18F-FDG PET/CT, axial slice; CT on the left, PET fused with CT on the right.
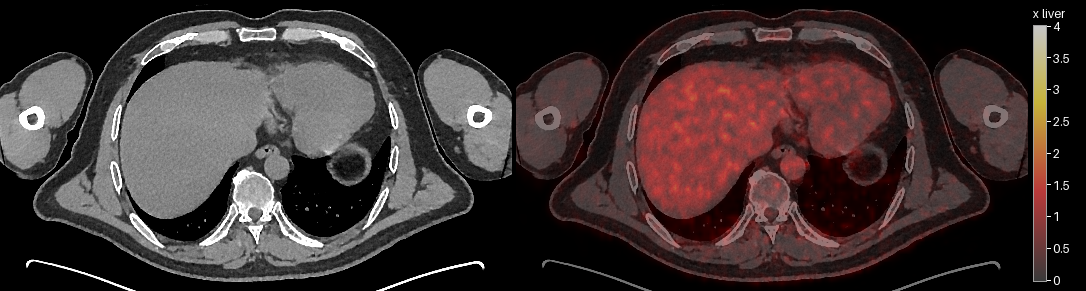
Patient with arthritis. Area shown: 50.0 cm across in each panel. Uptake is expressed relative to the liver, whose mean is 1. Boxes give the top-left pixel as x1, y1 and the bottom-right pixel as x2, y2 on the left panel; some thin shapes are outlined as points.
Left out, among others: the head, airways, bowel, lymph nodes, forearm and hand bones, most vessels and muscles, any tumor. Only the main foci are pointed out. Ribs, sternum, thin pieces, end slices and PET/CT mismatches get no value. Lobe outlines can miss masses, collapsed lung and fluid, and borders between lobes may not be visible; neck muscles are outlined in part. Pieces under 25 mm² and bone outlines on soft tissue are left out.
Level of the lung bases and upper abdomen.
| Structure | Location | Uptake |
|---|---|---|
| liver | x1=120 y1=60 x2=269 y2=217 | here 1.0 times the whole liver's mean |
| left lower lobe | x1=281 y1=146 x2=389 y2=236 | mean uptake 0.3 times the liver's |
| right lower lobe | outline 233,165 237,167 229,182 225,211 217,224 197,239 170,239 150,228 133,208 132,202 156,220 174,220 191,214 209,199 | mean uptake 0.3 times the liver's |
| right middle lobe | outline 155,57 162,59 160,68 157,72 147,76 130,93 133,82 141,69 | - |
| left upper lobe | x1=384 y1=139 x2=390 y2=145 | - |
| spleen | x1=335 y1=165 x2=340 y2=171 | - |
| myocardium | x1=292 y1=80 x2=374 y2=154 | mean uptake 0.6 times the liver's |
| left ventricle | x1=312 y1=90 x2=368 y2=134 | mean uptake 0.8 times the liver's |
| right ventricle | x1=272 y1=61 x2=356 y2=111 | mean uptake 0.8 times the liver's |
| aorta | x1=264 y1=154 x2=289 y2=179 | mean uptake 1.0 times the liver's |
| inferior vena cava | x1=230 y1=132 x2=255 y2=159 | mean uptake 0.9 times the liver's |
| left deep back muscles | x1=261 y1=229 x2=305 y2=259 | mean uptake 0.2 times the liver's |
| right deep back muscles | x1=208 y1=230 x2=251 y2=259 | mean uptake 0.3 times the liver's |
| left humerus | x1=468 y1=105 x2=492 y2=128 | mean uptake 0.2 times the liver's |
| right humerus | x1=18 y1=106 x2=45 y2=130 | mean uptake 0.2 times the liver's |
| sternum | x1=238 y1=28 x2=276 y2=41 | - |
| vertebrae (parts of two levels) | x1=233 y1=172 x2=274 y2=222 and x1=250 y1=226 x2=261 y2=242 | mean uptake 0.5 times the liver's |
| right ribs | x1=141 y1=40 x2=169 y2=63 and x1=112 y1=104 x2=120 y2=139 and x1=111 y1=161 x2=120 y2=193 and outline 232,204 237,210 237,215 227,232 208,245 200,245 222,224 and x1=129 y1=214 x2=162 y2=246 | - |
| left ribs | x1=341 y1=40 x2=374 y2=66 and x1=389 y1=103 x2=397 y2=128 and x1=389 y1=146 x2=397 y2=171 and x1=363 y1=187 x2=388 y2=228 and outline 276,202 287,221 298,232 323,245 304,245 285,234 272,212 | - |